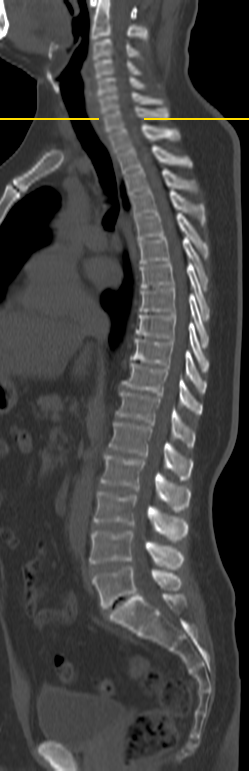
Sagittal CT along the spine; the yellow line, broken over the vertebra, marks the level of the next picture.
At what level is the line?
The line crosses the C7 vertebral body.
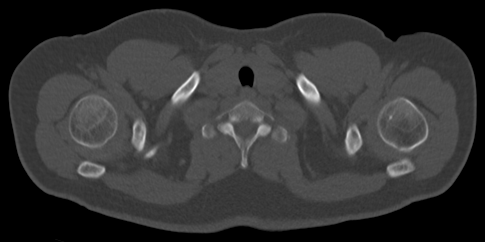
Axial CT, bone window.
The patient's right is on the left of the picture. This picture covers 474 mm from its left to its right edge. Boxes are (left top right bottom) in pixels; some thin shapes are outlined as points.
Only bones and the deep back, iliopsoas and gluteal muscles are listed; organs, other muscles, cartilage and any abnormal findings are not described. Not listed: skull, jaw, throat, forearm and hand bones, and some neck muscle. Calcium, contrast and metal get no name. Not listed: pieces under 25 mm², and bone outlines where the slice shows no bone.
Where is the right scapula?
At (129 119 146 155) and (78 160 104 177).
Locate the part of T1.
At (272 126 287 142) and (202 125 214 138).
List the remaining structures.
Left humerus: (377 97 428 153)
Right clavicle: (171 71 200 107) and (140 146 157 158)
Left clavicle: (295 74 320 107)
Left scapula: (344 124 363 157) and (387 156 413 177)
Right humerus: (69 94 117 149)
Right deep back muscles (part): (206 139 236 170)
C7 vertebra: (215 102 273 122) and outline 219,123 230,123 234,133 243,142 253,137 260,125 270,126 270,130 267,134 257,136 251,143 245,154 247,165 243,167 242,149 233,136 219,130
Left deep back muscles (part): (251 140 279 173)